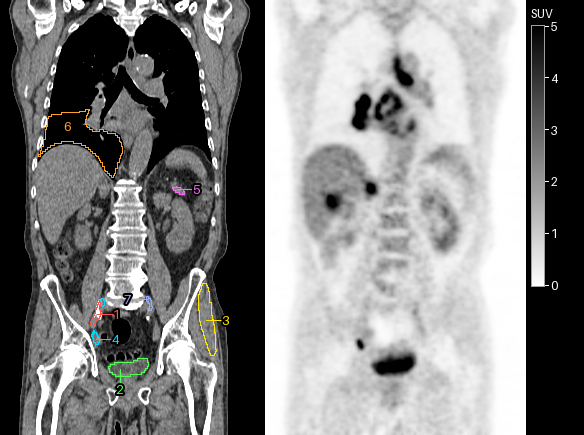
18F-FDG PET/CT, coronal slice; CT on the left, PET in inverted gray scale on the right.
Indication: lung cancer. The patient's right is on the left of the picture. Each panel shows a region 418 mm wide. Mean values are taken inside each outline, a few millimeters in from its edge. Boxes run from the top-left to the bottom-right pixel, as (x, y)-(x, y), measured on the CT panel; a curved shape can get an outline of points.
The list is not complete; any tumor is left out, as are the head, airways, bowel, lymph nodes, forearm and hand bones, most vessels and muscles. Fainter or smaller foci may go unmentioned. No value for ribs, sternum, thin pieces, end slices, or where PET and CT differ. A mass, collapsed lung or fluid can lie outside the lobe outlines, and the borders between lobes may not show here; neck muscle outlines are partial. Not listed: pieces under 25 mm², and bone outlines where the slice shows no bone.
The plane lies in the middle of the trunk.
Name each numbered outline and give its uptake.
1: right iliac artery
2: urinary bladder, peak over SUV 5, where the scale ends
3: left gluteus medius, SUVmean about 0.8
4: right iliac or femoral vein
5: pancreas
6: right lower lobe, SUVmean about 0.5
7: left iliac artery
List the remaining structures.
Right adrenal gland: (98, 178)-(108, 198); overlapped by the focus
Left kidney: (153, 191)-(192, 252); SUVmean about 2.4
Right kidney: (74, 225)-(90, 248) and (77, 204)-(89, 218); SUVmean about 2.1
Liver: (35, 144)-(103, 243); SUVmean about 2.2
Left lower lobe: (148, 107)-(209, 171); SUVmean about 0.4
Left upper lobe: (134, 15)-(201, 117); SUVmean about 0.4
Right upper lobe: (48, 15)-(127, 115); SUVmean about 0.3
Spleen: (165, 148)-(206, 177); SUVmean about 2.0
Left atrium: (118, 112)-(142, 130); SUVmean about 2.5
Aorta: (128, 129)-(151, 175) and (135, 56)-(153, 76); SUVmean about 1.9
Left iliac vein: (152, 321)-(159, 338) and (141, 302)-(150, 312)
Pulmonary artery: (145, 82)-(166, 104); SUVmean about 1.9
Right gluteus medius: (29, 292)-(49, 363); SUVmean about 0.8
Left gluteus minimus: (188, 306)-(207, 357); SUVmean about 0.9
Right gluteus minimus: (43, 304)-(60, 359); SUVmean about 0.8
Left iliopsoas: outline (149, 219) (155, 245) (168, 277) (169, 293) (166, 305) (169, 306) (174, 301) (181, 281) (186, 281) (188, 285) (188, 291) (180, 308) (172, 318) (166, 321) (162, 320) (149, 290) (149, 274) (148, 266) (146, 265) (149, 256) (146, 236) (151, 230) (149, 228); SUVmean about 0.9
Right iliopsoas: outline (105, 221) (104, 233) (107, 245) (104, 251) (103, 286) (87, 322) (87, 327) (82, 327) (69, 314) (62, 301) (61, 294) (68, 306) (81, 307) (83, 305) (83, 281); SUVmean about 0.9
Left ilium and acetabulum: outline (193, 268) (199, 268) (204, 274) (197, 293) (190, 304) (187, 317) (186, 331) (194, 348) (192, 350) (175, 350) (167, 357) (165, 355) (162, 358) (162, 372) (158, 374) (157, 366) (163, 326) (184, 305); SUVmean about 0.7
Left inferior pubic (ischiopubic) ramus: (137, 386)-(150, 404); SUVmean about 0.8
Right ilium and acetabulum: outline (49, 274) (53, 274) (58, 281) (59, 299) (70, 318) (89, 336) (97, 369) (95, 376) (91, 372) (90, 362) (87, 359) (85, 363) (85, 360) (80, 355) (63, 353) (61, 350) (63, 332) (59, 311) (45, 289) (40, 286) (41, 279) (44, 279); SUVmean about 0.8
Right inferior pubic (ischiopubic) ramus: (106, 388)-(117, 404); SUVmean about 0.9
Sacrum: (121, 302)-(139, 308) and (108, 302)-(112, 305)
Left clavicle: (175, 0)-(188, 10); SUVmean about 0.8
Right clavicle: (71, 0)-(83, 8); SUVmean about 0.8
Left femur: (166, 345)-(216, 434); SUVmean about 0.5
Right femur: (35, 351)-(86, 434); SUVmean about 0.5
Left humerus: (205, 0)-(231, 23); SUVmean about 0.3
Right humerus: (27, 0)-(54, 20); SUVmean about 0.2
Left scapula: (203, 13)-(222, 44) and (188, 2)-(196, 14); SUVmean about 0.9
Right scapula: (35, 11)-(55, 36) and (63, 0)-(70, 10); SUVmean about 0.9
Vertebrae (parts of 9 levels): (137, 0)-(147, 1) and (104, 0)-(155, 20) and (120, 21)-(138, 35) and (118, 178)-(133, 183) and (114, 187)-(141, 205) and (110, 210)-(145, 230) and (108, 234)-(145, 254) and (105, 255)-(145, 276) and (105, 277)-(145, 297); SUVmean about 1.7
Right ribs: (96, 4)-(103, 8) and (113, 17)-(118, 23) and (68, 24)-(77, 33) and (55, 47)-(60, 55) and (51, 66)-(54, 74) and (47, 82)-(52, 91) and (45, 97)-(49, 108) and (41, 116)-(46, 128) and (37, 137)-(42, 149) and (32, 157)-(36, 170) and (31, 186)-(34, 198) and (34, 221)-(37, 226)
Left ribs: (154, 4)-(166, 14) and (141, 17)-(144, 23) and (181, 28)-(190, 36) and (195, 52)-(199, 61) and (199, 69)-(203, 80) and (199, 84)-(204, 93) and (202, 101)-(208, 110) and (205, 118)-(209, 128) and (208, 137)-(213, 149) and (212, 157)-(216, 168) and (215, 184)-(218, 194) and (212, 217)-(214, 224)
Increased uptake in the right lung field, in or next to the right lower lobe covers (86, 94)-(105, 130) (peak over SUV 5, where the scale ends). Focal uptake in the chest, left of the midline, next to the aorta and the pulmonary artery, at (127, 56)-(148, 87): peak over SUV 5, where the scale ends. There is a focus of increased uptake in the chest, near the midline (peak over SUV 5, where the scale ends), at (107, 90)-(138, 119). A focus of increased uptake lies over the right adrenal gland, at (101, 182)-(109, 194); peak over SUV 5, where the scale ends. A focus of increased uptake lies at the edge of the right external iliac vein, at (92, 339)-(97, 348); peak over SUV 5, where the scale ends.
There is increased uptake at (60, 195)-(73, 209) (peak over SUV 5, where the scale ends).